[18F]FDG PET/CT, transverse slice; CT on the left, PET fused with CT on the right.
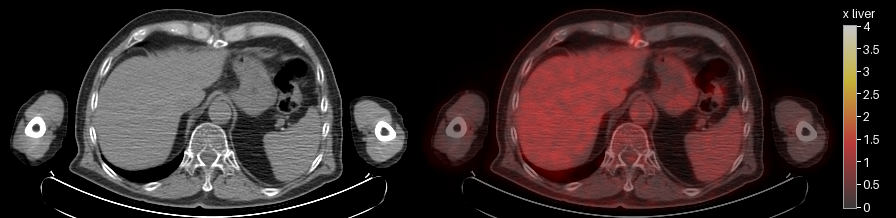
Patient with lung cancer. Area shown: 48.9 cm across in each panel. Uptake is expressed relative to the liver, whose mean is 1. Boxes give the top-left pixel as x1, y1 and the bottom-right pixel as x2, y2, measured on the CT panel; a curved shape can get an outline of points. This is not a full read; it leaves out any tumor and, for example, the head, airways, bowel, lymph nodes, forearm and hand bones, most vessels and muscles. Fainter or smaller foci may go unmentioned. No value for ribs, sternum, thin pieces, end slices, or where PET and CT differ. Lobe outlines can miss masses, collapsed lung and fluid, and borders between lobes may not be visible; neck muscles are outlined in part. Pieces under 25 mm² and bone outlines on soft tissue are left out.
Lower chest and upper abdomen.
The liver is at x1=95 y1=50 x2=226 y2=167, mean uptake on this slice 1.1 times the whole liver's mean. The right lower lobe is at outline 181,152 183,155 174,170 151,181 127,179 109,166 111,164 125,174 138,177 143,170 166,164. Spleen, x1=263 y1=108 x2=318 y2=180, mean uptake 0.8 times the liver's. Stomach x1=230 y1=57 x2=276 y2=115: mean uptake 0.7 times the liver's. The aorta is at x1=208 y1=102 x2=231 y2=122, mean uptake 0.8 times the liver's. The inferior vena cava is at x1=179 y1=97 x2=198 y2=111. Left deep back muscles x1=214 y1=176 x2=256 y2=198: mean uptake 0.4 times the liver's. Right deep back muscles, x1=160 y1=174 x2=201 y2=195, mean uptake 0.5 times the liver's. Left humerus x1=375 y1=121 x2=395 y2=140: mean uptake 0.2 times the liver's. The right humerus is at x1=25 y1=116 x2=45 y2=137, mean uptake 0.2 times the liver's. Sternum at x1=216 y1=41 x2=223 y2=45. The vertebrae (parts of two levels) are at x1=186 y1=123 x2=232 y2=175 and x1=203 y1=175 x2=211 y2=190, mean uptake 0.7 times the liver's. Right ribs: x1=126 y1=35 x2=136 y2=47 and x1=101 y1=59 x2=110 y2=75 and x1=92 y1=93 x2=97 y2=109 and x1=90 y1=128 x2=95 y2=142 and x1=182 y1=151 x2=189 y2=164 and x1=102 y1=163 x2=116 y2=178 and x1=145 y1=182 x2=160 y2=189. Left ribs: x1=317 y1=66 x2=323 y2=82 and x1=321 y1=98 x2=326 y2=111 and x1=322 y1=124 x2=327 y2=136 and x1=228 y1=151 x2=238 y2=167 and x1=310 y1=155 x2=321 y2=171 and x1=262 y1=189 x2=278 y2=195.